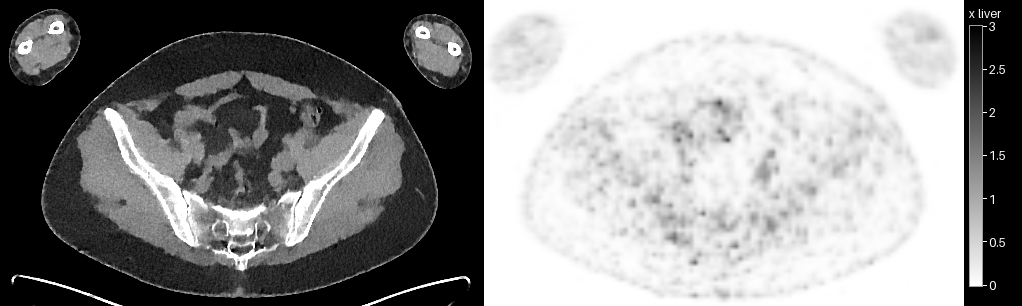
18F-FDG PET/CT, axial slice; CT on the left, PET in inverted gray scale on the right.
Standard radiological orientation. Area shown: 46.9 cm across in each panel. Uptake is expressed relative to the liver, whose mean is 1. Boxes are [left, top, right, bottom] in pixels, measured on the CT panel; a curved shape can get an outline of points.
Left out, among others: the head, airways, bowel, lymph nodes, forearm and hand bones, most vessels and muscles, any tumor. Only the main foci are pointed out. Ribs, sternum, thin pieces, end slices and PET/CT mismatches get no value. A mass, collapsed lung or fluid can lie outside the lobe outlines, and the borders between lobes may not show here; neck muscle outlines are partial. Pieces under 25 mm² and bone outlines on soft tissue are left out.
Pelvis.
[{"structure": "left iliac artery", "location": "[280, 137, 288, 145]"}, {"structure": "right iliac artery", "location": "[192, 135, 199, 139]"}, {"structure": "left iliac vein", "location": "[277, 152, 294, 171]", "uptake": "mean uptake 0.6 times the liver's"}, {"structure": "right iliac vein", "location": "[194, 144, 203, 162]"}, {"structure": "left deep back muscles", "location": "[258, 255, 265, 259]"}, {"structure": "right deep back muscles", "location": "[209, 254, 233, 262]"}, {"structure": "left gluteus maximus", "location": "outline 371,204 380,207 373,222 319,250 287,257 305,243 317,227 350,217", "uptake": "mean uptake 0.3 times the liver's"}, {"structure": "right gluteus maximus", "location": "outline 100,203 119,204 156,221 199,252 202,262 172,253 159,243 118,225 101,214", "uptake": "mean uptake 0.3 times the liver's"}, {"structure": "left gluteus medius", "location": "outline 392,135 400,144 396,186 388,193 349,203 323,222 317,222 321,207 332,192 344,180 365,169", "uptake": "mean uptake 0.2 times the liver's"}, {"structure": "right gluteus medius", "location": "outline 87,130 96,132 109,163 159,203 165,219 150,216 128,200 97,196 84,186 80,141", "uptake": "mean uptake 0.3 times the liver's"}, {"structure": "left gluteus minimus", "location": "outline 381,123 388,129 388,137 376,156 365,168 344,179 363,159 367,146", "uptake": "mean uptake 0.4 times the liver's"}, {"structure": "right gluteus minimus", "location": "outline 101,121 108,124 117,151 142,182 115,168 107,159 98,136", "uptake": "mean uptake 0.5 times the liver's"}, {"structure": "left iliopsoas", "location": "[286, 112, 368, 179]", "uptake": "mean uptake 0.3 times the liver's"}, {"structure": "right iliopsoas", "location": "[126, 114, 199, 177]", "uptake": "mean uptake 0.3 times the liver's"}, {"structure": "left ilium", "location": "outline 374,110 383,111 383,119 373,131 360,161 330,186 306,236 288,245 294,211 305,186 344,158", "uptake": "mean uptake 0.5 times the liver's"}, {"structure": "right ilium", "location": "outline 107,108 114,110 125,122 138,152 180,189 192,244 176,236 152,186 127,164 112,122 104,113", "uptake": "mean uptake 0.6 times the liver's"}, {"structure": "sacrum", "location": "[184, 192, 298, 270]", "uptake": "mean uptake 0.5 times the liver's"}]